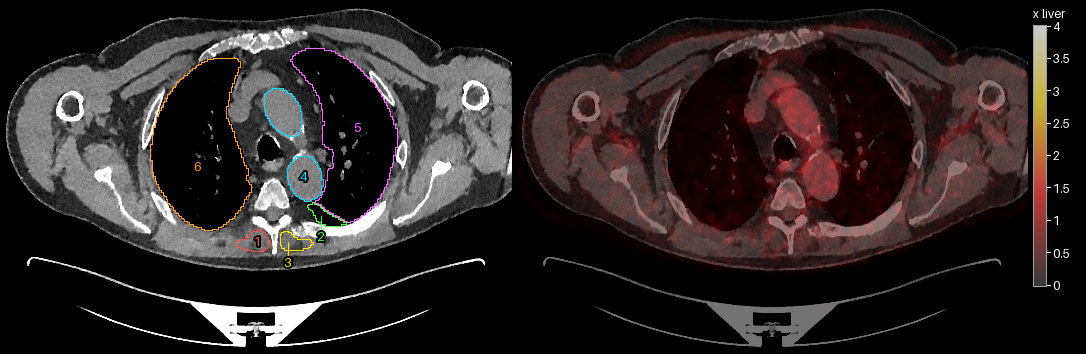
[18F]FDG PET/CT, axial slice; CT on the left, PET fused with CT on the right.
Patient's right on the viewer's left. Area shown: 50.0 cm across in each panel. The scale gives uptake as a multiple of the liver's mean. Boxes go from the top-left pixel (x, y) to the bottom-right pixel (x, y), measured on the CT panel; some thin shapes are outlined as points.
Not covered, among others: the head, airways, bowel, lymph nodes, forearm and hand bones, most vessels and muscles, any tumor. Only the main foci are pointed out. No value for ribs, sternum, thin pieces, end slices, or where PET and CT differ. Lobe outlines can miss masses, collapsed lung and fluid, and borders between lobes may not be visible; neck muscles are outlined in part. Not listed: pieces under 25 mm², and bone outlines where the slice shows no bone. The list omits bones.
Chest.
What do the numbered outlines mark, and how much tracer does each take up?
1: right deep back muscles, mean uptake 0.3 times the liver's
2: left lower lobe
3: left deep back muscles, mean uptake 0.4 times the liver's
4: aorta, mean uptake 0.9 times the liver's
5: left upper lobe, mean uptake 0.2 times the liver's
6: right upper lobe, mean uptake 0.2 times the liver's